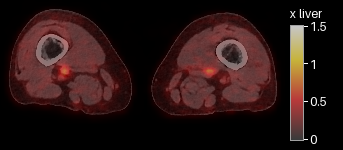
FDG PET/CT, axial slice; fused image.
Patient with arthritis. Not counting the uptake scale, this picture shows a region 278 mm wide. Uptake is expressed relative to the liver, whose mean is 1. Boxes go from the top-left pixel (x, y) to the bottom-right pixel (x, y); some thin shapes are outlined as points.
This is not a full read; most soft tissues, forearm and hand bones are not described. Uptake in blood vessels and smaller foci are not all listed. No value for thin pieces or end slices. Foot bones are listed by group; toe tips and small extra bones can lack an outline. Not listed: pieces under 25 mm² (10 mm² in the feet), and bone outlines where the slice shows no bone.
The slice passes through the thighs.
On this slice:
- Left femur: (216, 38) to (247, 69); mean uptake 0.1 times the liver's
- Right femur: (36, 33) to (67, 66); mean uptake 0.1 times the liver's